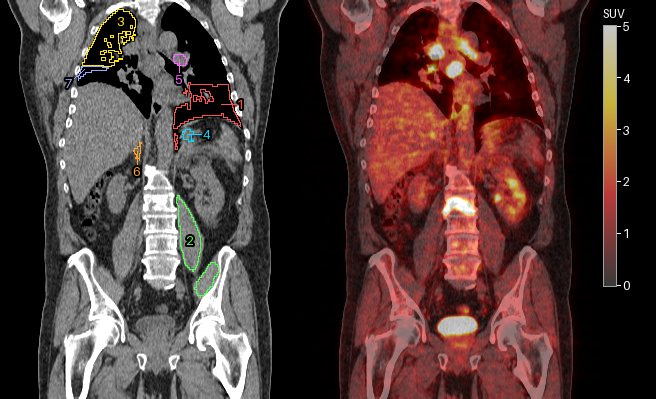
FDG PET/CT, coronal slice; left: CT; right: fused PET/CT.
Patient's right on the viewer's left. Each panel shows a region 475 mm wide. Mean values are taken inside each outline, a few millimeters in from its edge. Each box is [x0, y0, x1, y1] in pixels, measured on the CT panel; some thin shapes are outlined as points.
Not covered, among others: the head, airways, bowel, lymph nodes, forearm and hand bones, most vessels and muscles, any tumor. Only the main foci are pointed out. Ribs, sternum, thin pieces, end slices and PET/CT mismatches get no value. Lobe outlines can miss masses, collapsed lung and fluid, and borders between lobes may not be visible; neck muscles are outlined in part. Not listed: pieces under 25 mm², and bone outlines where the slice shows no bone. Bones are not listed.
The plane lies in the middle of the trunk.
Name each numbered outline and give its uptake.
1: left lower lobe, SUVmean 0.6
2: left iliopsoas, SUVmean 0.9
3: right upper lobe, SUVmean 0.5
4: stomach
5: pulmonary artery, SUVmean 1.2
6: right adrenal gland
7: right middle lobe
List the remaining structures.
Urinary bladder: [136, 315, 174, 332]; peak above SUV 5, the top of the scale
Left kidney: [190, 163, 224, 218]; SUVmean 2.4
Right kidney: [106, 174, 125, 213]; SUVmean 1.7
Liver: [64, 82, 142, 203]; SUVmean 1.8
Right lower lobe: outline 123,58 128,58 129,60 136,58 134,66 131,63 129,66 124,63 125,70 122,66 119,66 114,71 117,81 125,84 128,92 133,90 136,94 142,95 144,90 142,84 139,83 139,73 140,77 144,77 151,82 147,117 123,91 121,85 117,87 108,81 101,80 89,80 78,85 79,79 86,73 106,71 109,67 114,66 115,62; SUVmean 0.7
Left upper lobe: [161, 4, 228, 85]; SUVmean 0.6
Spleen: [211, 124, 240, 160] and [181, 140, 196, 154] and [183, 124, 190, 130]; SUVmean 1.3
Left atrium: [156, 82, 165, 96]
Aorta: [154, 109, 172, 168] and [159, 32, 177, 50]; SUVmean 1.7
Left iliac vein: [176, 279, 183, 293]
Left gluteus medius: [230, 259, 250, 327]; SUVmean 0.9
Right gluteus medius: [54, 270, 77, 334]; SUVmean 0.9
Left gluteus minimus: [221, 283, 236, 329]; SUVmean 1.0
Right gluteus minimus: [73, 277, 89, 327]; SUVmean 0.8
Right iliopsoas: [95, 197, 141, 301]; SUVmean 0.8
Increased uptake in or close to the left kidney lies at [194, 197, 197, 199], [208, 180, 214, 186] and [215, 195, 218, 196]; highest among them: peak above SUV 5, the top of the scale.
There is a focus of increased uptake in the chest, near the midline (peak above SUV 5, the top of the scale), at [144, 60, 162, 76]. A focus of increased uptake lies at the edge of the spine, at [142, 197, 173, 214]; peak above SUV 5, the top of the scale. Focal uptake in the chest, right of the midline, next to the right lower lobe, at [126, 41, 143, 59]: peak above SUV 5, the top of the scale. There is a focus of increased uptake in the chest, left of the midline, next to the aorta and the pulmonary artery (peak above SUV 5, the top of the scale), at [150, 36, 174, 59]. There is a focus of increased uptake in the chest, right of the midline, next to the right lower lobe (peak above SUV 5, the top of the scale), at [123, 64, 135, 72]. A focus of increased uptake lies in the chest, near the midline, next to the right lower lobe, at [150, 112, 152, 119]; peak SUV 3.7 in this picture.